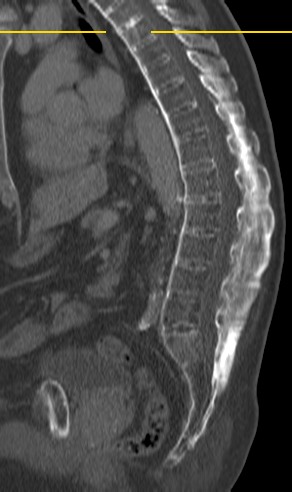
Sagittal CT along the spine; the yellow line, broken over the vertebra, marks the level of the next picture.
The slice is at T7.
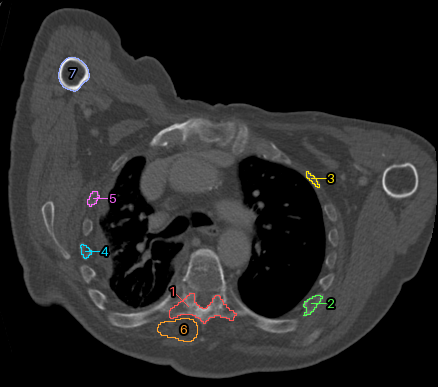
Axial CT, bone window.
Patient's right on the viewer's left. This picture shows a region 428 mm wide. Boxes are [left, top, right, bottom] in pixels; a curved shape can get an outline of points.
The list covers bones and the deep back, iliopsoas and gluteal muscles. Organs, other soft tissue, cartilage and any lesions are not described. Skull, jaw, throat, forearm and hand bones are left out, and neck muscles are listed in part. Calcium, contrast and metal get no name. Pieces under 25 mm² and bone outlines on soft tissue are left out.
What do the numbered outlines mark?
1: T8 vertebra
2: left rib
3: left rib
4: right rib
5: right rib
6: right deep back muscles
7: right humerus
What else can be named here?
Part of T6: [201, 248, 214, 254]
T7 vertebra: [183, 250, 223, 291]
Sternum: [199, 124, 234, 143]
Left clavicle: [230, 123, 254, 151]
Left humerus: [381, 162, 418, 198]
Left scapula: [309, 332, 317, 339]
Right scapula: outline 48,201 51,201 54,206 52,226 54,236 69,254 68,257 62,254 45,225 41,208
Left deep back muscles: [209, 321, 249, 344]
Right ribs: [112, 156, 126, 170] and [83, 219, 91, 235] and [81, 265, 94, 281] and [89, 290, 105, 309] and [110, 303, 162, 326]
Left ribs: [265, 145, 290, 163] and [324, 205, 336, 220] and [329, 230, 337, 246] and [326, 255, 336, 267] and [320, 275, 333, 289] and outline 239,303 266,319 294,321 293,329 283,332 267,331 257,326 256,319 251,315 239,314